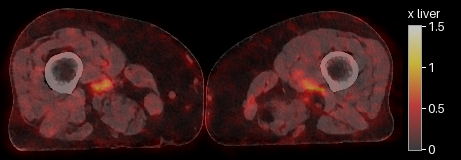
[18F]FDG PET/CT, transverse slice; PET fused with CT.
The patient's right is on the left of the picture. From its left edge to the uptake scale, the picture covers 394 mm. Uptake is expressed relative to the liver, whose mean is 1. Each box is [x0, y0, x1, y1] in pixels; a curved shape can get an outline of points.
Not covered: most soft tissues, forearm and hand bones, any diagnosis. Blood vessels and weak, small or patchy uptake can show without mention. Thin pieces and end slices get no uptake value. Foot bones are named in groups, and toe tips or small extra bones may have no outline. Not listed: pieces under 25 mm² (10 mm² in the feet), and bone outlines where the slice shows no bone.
Thigh level.
| Structure | Location | Uptake |
|---|---|---|
| left femur | [321, 50, 358, 91] | about 0.1 x liver |
| right femur | [44, 50, 83, 92] | about 0.1 x liver |